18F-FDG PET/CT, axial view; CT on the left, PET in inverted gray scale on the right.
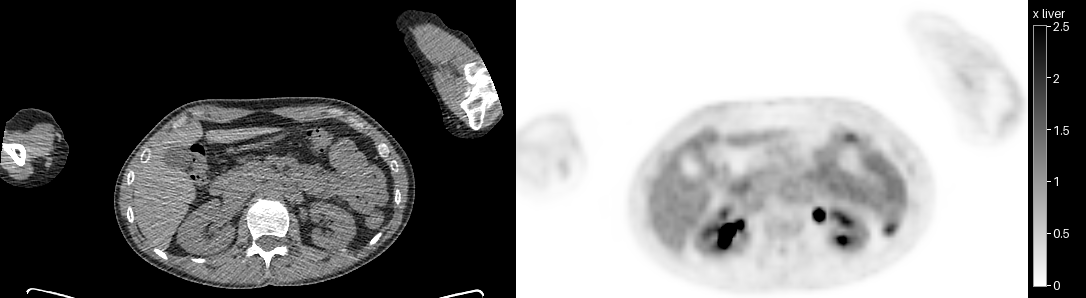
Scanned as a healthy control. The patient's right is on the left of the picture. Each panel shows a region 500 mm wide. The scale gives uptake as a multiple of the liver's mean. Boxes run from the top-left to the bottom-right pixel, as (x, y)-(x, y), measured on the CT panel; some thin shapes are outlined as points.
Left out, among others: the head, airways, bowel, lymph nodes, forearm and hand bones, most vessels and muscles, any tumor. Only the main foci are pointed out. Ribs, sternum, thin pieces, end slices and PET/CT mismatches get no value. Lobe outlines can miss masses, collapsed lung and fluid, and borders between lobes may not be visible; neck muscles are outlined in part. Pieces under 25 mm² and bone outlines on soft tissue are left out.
The slice passes through the abdomen.
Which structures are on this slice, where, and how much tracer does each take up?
[{"structure": "gallbladder", "location": "(164, 147)-(191, 169)", "uptake": "mean uptake 0.7 times the liver's"}, {"structure": "left kidney", "location": "(312, 202)-(357, 248)", "uptake": "mean uptake 1.2 times the liver's"}, {"structure": "right kidney", "location": "(178, 200)-(234, 255)", "uptake": "mean uptake 1.5 times the liver's"}, {"structure": "liver", "location": "outline (195, 120) (201, 123) (204, 134) (210, 128) (269, 125) (278, 129) (231, 142) (210, 141) (202, 135) (191, 146) (170, 146) (166, 150) (163, 156) (166, 164) (185, 171) (197, 193) (172, 234) (168, 247) (161, 250) (141, 233) (136, 222) (133, 212) (135, 177) (161, 140)", "uptake": "mean uptake on this slice 1.0 times the whole liver's mean"}, {"structure": "pancreas", "location": "(226, 160)-(268, 182)", "uptake": "mean uptake 0.8 times the liver's"}, {"structure": "aorta", "location": "(264, 177)-(284, 198)", "uptake": "mean uptake 0.9 times the liver's"}, {"structure": "inferior vena cava", "location": "(224, 182)-(252, 204)", "uptake": "mean uptake 0.8 times the liver's"}, {"structure": "left deep back muscles", "location": "(272, 254)-(340, 280)", "uptake": "mean uptake 0.2 times the liver's"}, {"structure": "right deep back muscles", "location": "(198, 258)-(262, 282)", "uptake": "mean uptake 0.2 times the liver's"}, {"structure": "left psoas", "location": "(291, 218)-(297, 239)"}, {"structure": "right psoas", "location": "(238, 220)-(247, 242)"}, {"structure": "left humerus", "location": "(461, 74)-(495, 128)", "uptake": "mean uptake 0.1 times the liver's"}, {"structure": "right humerus", "location": "(3, 143)-(26, 165)", "uptake": "mean uptake 0.3 times the liver's"}, {"structure": "vertebra", "location": "(246, 200)-(288, 237) and outline (254, 244) (264, 252) (273, 251) (275, 247) (285, 247) (285, 253) (275, 253) (270, 258) (268, 267) (266, 267) (266, 261) (259, 253) (248, 254) (249, 247)", "uptake": "mean uptake 0.6 times the liver's"}, {"structure": "right ribs", "location": "(141, 151)-(150, 162) and (127, 171)-(133, 182) and (127, 206)-(133, 220) and (154, 249)-(165, 257) and (192, 258)-(203, 262)"}, {"structure": "left ribs", "location": "(391, 160)-(397, 171) and (395, 189)-(399, 203) and (371, 232)-(380, 242)"}]
On PET there is increased uptake at (297, 208)-(309, 221), (321, 236)-(331, 244) and (324, 216)-(334, 224), in or next to the left kidney (highest among them: peak above 2.5 times the liver's mean, the top of the scale). Increased uptake in or close to the right kidney lies at (199, 220)-(227, 249); peak above 2.5 times the liver's mean, the top of the scale.